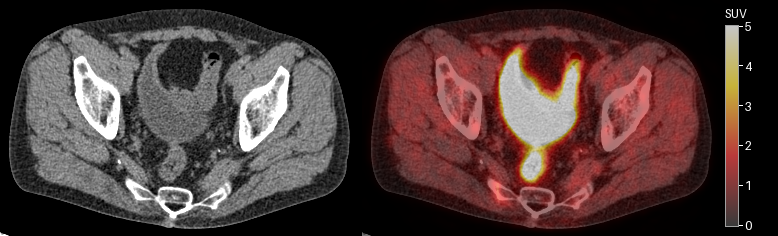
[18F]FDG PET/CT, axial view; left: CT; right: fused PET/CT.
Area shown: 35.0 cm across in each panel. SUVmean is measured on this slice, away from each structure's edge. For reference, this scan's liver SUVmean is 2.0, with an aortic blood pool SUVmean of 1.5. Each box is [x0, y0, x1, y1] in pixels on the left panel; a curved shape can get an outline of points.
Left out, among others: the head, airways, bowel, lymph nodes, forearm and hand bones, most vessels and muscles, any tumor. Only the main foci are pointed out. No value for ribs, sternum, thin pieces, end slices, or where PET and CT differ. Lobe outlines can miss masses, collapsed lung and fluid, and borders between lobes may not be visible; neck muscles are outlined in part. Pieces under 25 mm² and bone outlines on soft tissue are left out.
The slice passes through the pelvis.
[{"structure": "urinary bladder", "location": "[139, 65, 162, 96]", "uptake": "peak over SUV 5, where the scale ends"}, {"structure": "left external iliac or femoral artery", "location": "[238, 55, 250, 65]"}, {"structure": "right external iliac or femoral artery", "location": "[119, 46, 129, 56]"}, {"structure": "left iliac or femoral vein", "location": "[227, 63, 240, 83]"}, {"structure": "right iliac or femoral vein", "location": "[125, 53, 138, 69]"}, {"structure": "left gluteus maximus", "location": "outline 316,153 324,153 327,157 326,168 317,176 300,185 264,194 233,211 222,211 221,204 262,170", "uptake": "SUVmean about 0.9"}, {"structure": "right gluteus maximus", "location": "outline 31,135 118,181 132,197 132,205 119,206 83,189 45,177 31,154", "uptake": "SUVmean about 0.8"}, {"structure": "left gluteus medius", "location": "outline 315,69 324,73 329,89 327,97 332,126 326,142 314,151 254,165 254,160 264,150 294,132 304,119 308,101 302,81 305,72", "uptake": "SUVmean about 1.1"}, {"structure": "right gluteus medius", "location": "[28, 58, 67, 142]", "uptake": "SUVmean about 1.1"}, {"structure": "left gluteus minimus", "location": "outline 298,67 306,70 301,81 303,108 300,116 283,136 268,140 290,106", "uptake": "SUVmean about 1.2"}, {"structure": "right gluteus minimus", "location": "outline 59,52 66,58 70,97 90,129 74,125 57,105 50,85 50,72 54,55", "uptake": "SUVmean about 1.2"}, {"structure": "left iliopsoas", "location": "[236, 46, 292, 94]", "uptake": "SUVmean about 1.0"}, {"structure": "right iliopsoas", "location": "[71, 36, 127, 86]", "uptake": "SUVmean about 1.0"}, {"structure": "left ilium and acetabulum", "location": "[239, 66, 289, 149]", "uptake": "SUVmean about 1.2"}, {"structure": "right ilium and acetabulum", "location": "[74, 57, 120, 139]", "uptake": "SUVmean about 1.1"}, {"structure": "sacrum", "location": "outline 128,180 140,184 153,195 157,195 161,187 189,190 193,204 215,194 221,187 226,196 215,208 194,205 171,217 155,200 136,199 128,188", "uptake": "SUVmean about 1.0"}]
Increased uptake in or close to the urinary bladder lies at [138, 54, 215, 140]; peak over SUV 5, where the scale ends.
Further areas of uptake in the abdomen or pelvis: [153, 128, 189, 179]; peak over SUV 5, where the scale ends.